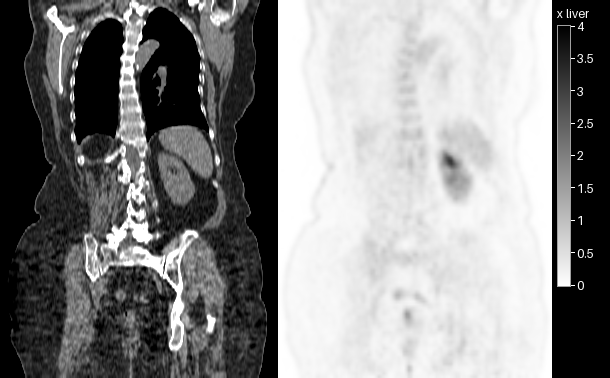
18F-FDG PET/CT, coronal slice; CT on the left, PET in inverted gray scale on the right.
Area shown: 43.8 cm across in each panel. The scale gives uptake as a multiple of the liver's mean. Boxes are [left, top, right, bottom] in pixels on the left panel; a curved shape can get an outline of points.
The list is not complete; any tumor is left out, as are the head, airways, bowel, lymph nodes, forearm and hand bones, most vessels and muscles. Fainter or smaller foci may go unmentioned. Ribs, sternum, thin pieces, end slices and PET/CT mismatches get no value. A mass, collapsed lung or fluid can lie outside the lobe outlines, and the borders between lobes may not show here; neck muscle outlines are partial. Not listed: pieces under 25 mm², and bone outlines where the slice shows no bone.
The plane lies in the back part of the trunk.
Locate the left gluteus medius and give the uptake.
At [182, 241, 222, 308]; about 0.3 x liver.
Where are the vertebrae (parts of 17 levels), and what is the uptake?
At [130, 0, 137, 8] and [140, 6, 143, 8] and [136, 6, 149, 15] and [124, 9, 131, 15] and [124, 16, 141, 36] and [138, 19, 142, 21] and [124, 34, 140, 49] and [121, 47, 135, 58] and [122, 59, 133, 71] and [120, 72, 133, 83] and [119, 84, 135, 96] and [120, 100, 139, 111] and [120, 112, 143, 127] and [119, 128, 145, 143] and [120, 144, 124, 155] and [134, 144, 146, 155] and [117, 159, 129, 183] and [140, 162, 144, 171] and [118, 175, 121, 180] and [127, 175, 148, 202] and [141, 194, 144, 202] and [152, 200, 156, 205] and [127, 203, 141, 218] and [141, 209, 145, 218] and outline 128,216 136,225 142,225 143,222 146,222 146,224 143,225 141,230 135,230 134,227 124,227 121,233 114,233 114,228 121,228 and [132, 225, 159, 240] and [113, 231, 125, 240]; about 0.7 x liver.
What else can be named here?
Left femur: [207, 316, 214, 330]
Left scapula: [210, 16, 220, 24] and [198, 3, 204, 11]
Right gluteus maximus: [61, 247, 93, 371]; about 0.3 x liver
Upper lobe of the right lung: [81, 19, 122, 55]; about 0.3 x liver
Lower lobe of the left lung: [141, 56, 208, 140]; about 0.3 x liver
Left kidney: [158, 153, 195, 202]; about 1.4 x liver
Right paraspinal muscles: [88, 172, 124, 236] and [115, 0, 128, 15]; about 0.4 x liver
Right ribs: [95, 16, 125, 24] and [81, 31, 88, 40] and [76, 47, 81, 55] and [73, 62, 76, 68] and [70, 78, 74, 86] and [70, 94, 73, 102] and [70, 112, 74, 121] and [71, 134, 74, 140] and [106, 150, 117, 161] and [78, 156, 83, 165]
Right scapula: outline 52,6 55,6 57,18 62,25 66,25 67,28 70,25 75,25 74,30 66,34 61,47 61,93 59,90 59,56 63,34 54,22 48,18 48,9 51,9
Left ribs: [149, 6, 153, 11] and [179, 19, 190, 30] and [195, 34, 199, 43] and [199, 50, 203, 58] and [200, 62, 203, 71] and [199, 75, 203, 83] and [198, 87, 202, 96] and [201, 106, 205, 115] and [210, 128, 213, 140] and [216, 156, 219, 165] and [213, 181, 217, 186]
Right iliac bone: [84, 234, 99, 280]; about 0.7 x liver
Aorta: [136, 41, 158, 71]; about 0.8 x liver
Lower lobe of the right lung: [74, 53, 119, 140]; about 0.3 x liver
Left humerus: [210, 0, 235, 21]; about 0.1 x liver
Left paraspinal muscles: [138, 0, 150, 2]
Sacrum: [98, 244, 162, 274]; about 0.7 x liver
Spleen: [159, 125, 212, 177]; about 0.7 x liver
Left iliac bone and ischium: outline 185,231 196,231 198,236 184,250 179,262 182,284 180,299 184,306 179,321 183,325 183,333 181,346 178,349 169,349 169,341 172,336 171,309 177,299 177,291 174,290 167,278 163,277 162,272 167,256 172,250 177,249; about 0.4 x liver
Left clavicle: [189, 0, 198, 5]
Upper lobe of the left lung: [143, 9, 198, 99]; about 0.2 x liver
Pulmonary artery: [162, 69, 166, 86]
Right gluteus medius: [81, 244, 85, 255]
Increased uptake in or close to the left kidney lies at [166, 153, 178, 168]; up to 3.1 x liver.